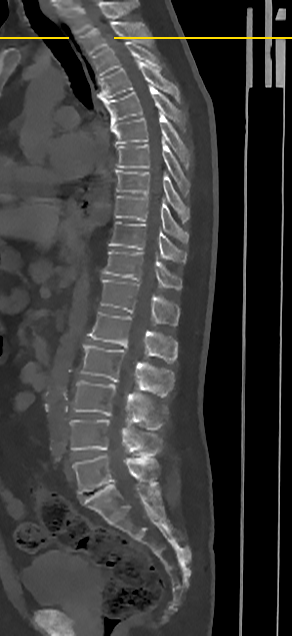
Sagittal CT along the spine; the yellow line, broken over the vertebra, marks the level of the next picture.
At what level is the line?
The slice is at T2.
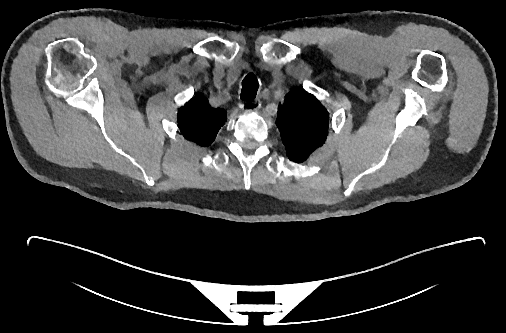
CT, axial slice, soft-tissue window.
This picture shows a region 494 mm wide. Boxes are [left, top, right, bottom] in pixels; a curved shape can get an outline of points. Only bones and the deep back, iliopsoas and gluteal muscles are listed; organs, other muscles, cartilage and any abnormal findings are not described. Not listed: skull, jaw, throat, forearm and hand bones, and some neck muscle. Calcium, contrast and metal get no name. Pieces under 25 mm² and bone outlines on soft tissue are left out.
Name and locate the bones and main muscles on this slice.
On this slice:
- T2 vertebra: [233, 114, 268, 141] and outline 230,148 240,154 242,159 252,159 258,154 268,153 261,156 249,171 248,189 244,187 244,173 238,157
- Part of T3: [213, 153, 229, 169] and [265, 159, 280, 175] and [255, 147, 268, 155] and [230, 144, 240, 153]
- Left 1st rib: [303, 80, 327, 98]
- Left 2nd rib: [332, 108, 344, 131]
- Left 3rd rib: [277, 158, 319, 176]
- Right 1st rib: [175, 87, 192, 104]
- Right 2nd rib: [163, 120, 176, 138]
- Right 3rd rib: [203, 155, 213, 165]
- Left clavicle: [262, 38, 300, 61]
- Right clavicle: [195, 36, 237, 60]
- Left humerus: [413, 50, 447, 90]
- Right humerus: [46, 38, 95, 97]
- Left scapula: outline 405,90 417,93 426,109 417,123 404,130 393,142 386,163 375,172 362,176 347,195 345,193 356,177 377,167 384,159 394,138 399,114 411,106
- Right scapula: outline 92,76 97,79 102,94 106,136 142,168 152,184 146,183 139,167 113,150 91,115 67,103 67,96 80,90
- Left deep back muscles: [252, 165, 279, 188]
- Right deep back muscles: [211, 160, 242, 185]